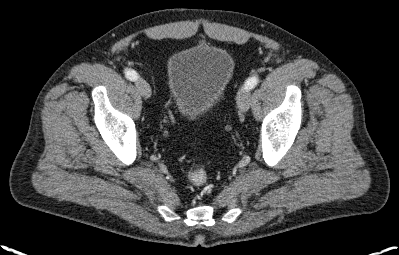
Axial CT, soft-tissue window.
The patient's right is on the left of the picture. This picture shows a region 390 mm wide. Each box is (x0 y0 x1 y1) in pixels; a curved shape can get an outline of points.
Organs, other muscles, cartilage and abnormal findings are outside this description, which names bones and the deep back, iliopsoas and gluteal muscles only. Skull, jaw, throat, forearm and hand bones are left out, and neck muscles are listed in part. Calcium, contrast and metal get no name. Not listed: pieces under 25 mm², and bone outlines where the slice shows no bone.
Pelvis.
The left ilium is at (262 85 300 166). The right ilium is at (91 85 135 164). Sacrum: (184 207 214 224) and (158 206 178 220) and (222 208 240 221). The left gluteus maximus is at outline 355,162 366,176 366,186 357,194 295,207 251,229 238,226 245,211 251,210 282,185 323,175. Right gluteus maximus at outline 47,158 62,170 131,191 154,210 160,219 160,227 144,229 110,210 45,194 36,184 35,176. Left gluteus medius at (285 93 357 177). Right gluteus medius: (42 102 87 167). Left gluteus minimus at (293 87 321 153). Right gluteus minimus: outline 75,93 83,96 89,123 109,148 112,158 93,149 71,118 68,101. Left iliopsoas at (252 62 302 117). Right iliopsoas at (83 65 140 115).